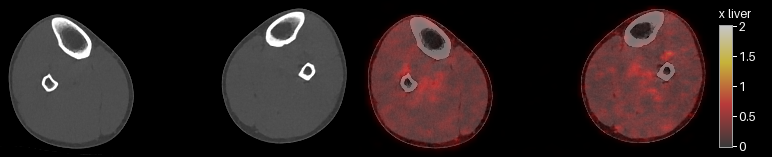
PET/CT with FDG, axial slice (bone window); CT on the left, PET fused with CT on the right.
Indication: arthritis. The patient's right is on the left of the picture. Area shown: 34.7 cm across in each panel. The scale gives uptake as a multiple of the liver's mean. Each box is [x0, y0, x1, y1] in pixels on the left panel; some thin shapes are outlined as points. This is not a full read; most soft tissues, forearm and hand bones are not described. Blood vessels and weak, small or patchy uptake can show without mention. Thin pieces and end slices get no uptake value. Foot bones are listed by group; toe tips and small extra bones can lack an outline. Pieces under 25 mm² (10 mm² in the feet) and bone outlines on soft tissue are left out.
The slice passes through the lower legs.
Left fibula: [298, 62, 315, 79]. The right fibula is at [42, 74, 57, 91]. The left tibia is at [266, 11, 305, 47], mean uptake 0.1 times the liver's. Right tibia, [51, 16, 91, 59], mean uptake 0.1 times the liver's.